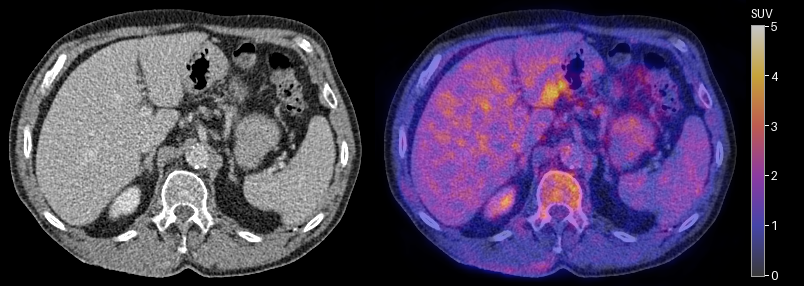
18F-FDG PET/CT, axial view; CT on the left, PET fused with CT on the right.
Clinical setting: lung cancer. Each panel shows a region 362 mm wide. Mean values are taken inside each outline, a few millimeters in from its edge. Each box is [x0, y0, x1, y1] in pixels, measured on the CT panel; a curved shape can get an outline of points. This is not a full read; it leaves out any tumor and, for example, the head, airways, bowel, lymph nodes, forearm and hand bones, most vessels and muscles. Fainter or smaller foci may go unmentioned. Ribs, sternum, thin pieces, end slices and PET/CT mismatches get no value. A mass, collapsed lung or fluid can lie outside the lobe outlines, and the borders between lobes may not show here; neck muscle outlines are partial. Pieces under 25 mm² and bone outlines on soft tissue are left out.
Abdominal level.
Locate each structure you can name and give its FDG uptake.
| Structure | Location | Uptake |
|---|---|---|
| left adrenal gland | [226, 147, 237, 182] | - |
| right adrenal gland | [137, 152, 154, 174] | - |
| right kidney | [109, 186, 141, 219] | SUVmean 2.6, above the liver |
| liver | [35, 32, 207, 225] | SUVmean 2.0 |
| pancreas | [218, 100, 237, 120] | - |
| spleen | [243, 115, 334, 225] | SUVmean 1.6, below the liver |
| stomach | [235, 115, 279, 166] and [183, 41, 228, 94] and [231, 80, 247, 99] | SUVmean 1.7; in or next to it: peak SUV 4.4 in this picture |
| aorta | [186, 143, 210, 166] | SUVmean 1.7, similar to the liver |
| inferior vena cava | [140, 132, 165, 153] | SUVmean 1.5, below the liver |
| portal and splenic vein | [140, 106, 151, 114] | - |
| left deep back muscles | [191, 229, 279, 265] | SUVmean 1.1 |
| right deep back muscles | [95, 232, 177, 268] | SUVmean 1.0 |
| vertebrae (parts of two levels) | [151, 170, 216, 231] and [180, 238, 185, 251] | SUVmean 2.6 |
| right ribs | [25, 127, 30, 156] and [45, 212, 64, 228] and [115, 231, 134, 240] | - |
| left ribs | [323, 83, 336, 106] and [342, 141, 347, 165] and [305, 214, 322, 231] and [240, 232, 261, 240] | - |